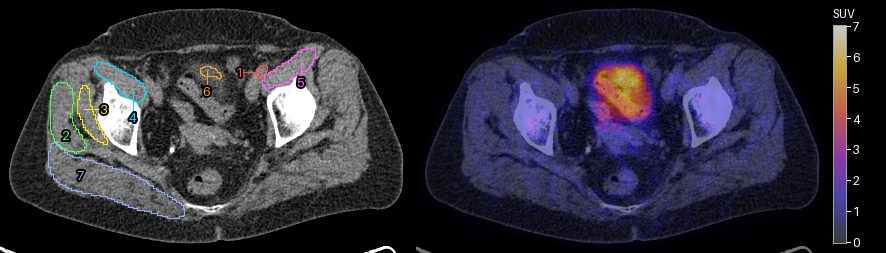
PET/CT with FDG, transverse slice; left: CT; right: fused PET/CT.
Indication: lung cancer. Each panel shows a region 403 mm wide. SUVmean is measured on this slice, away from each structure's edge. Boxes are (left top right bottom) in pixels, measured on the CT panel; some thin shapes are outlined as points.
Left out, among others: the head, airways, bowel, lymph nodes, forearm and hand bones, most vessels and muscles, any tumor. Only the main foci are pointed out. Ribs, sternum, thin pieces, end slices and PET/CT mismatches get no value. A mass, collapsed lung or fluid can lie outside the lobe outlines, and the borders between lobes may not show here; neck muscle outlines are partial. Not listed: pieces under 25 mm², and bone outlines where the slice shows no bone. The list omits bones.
Pelvic level.
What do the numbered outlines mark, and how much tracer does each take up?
1: left external iliac or femoral artery
2: right gluteus medius, SUVmean about 0.7
3: right gluteus minimus, SUVmean about 0.6
4: right iliopsoas, SUVmean about 0.8
5: left iliopsoas, SUVmean about 0.7
6: urinary bladder
7: right gluteus maximus, SUVmean about 0.5
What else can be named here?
Right external iliac or femoral artery: (142 75 153 88)
Left external iliac or femoral vein: (247 74 258 101)
Right external iliac or femoral vein: (150 85 161 104)
Left gluteus maximus: (240 131 367 210); SUVmean about 0.5
Left gluteus medius: (325 71 356 139); SUVmean about 0.7
Left gluteus minimus: (313 69 333 130); SUVmean about 0.7
Increased uptake in or close to the urinary bladder lies at (180 67 228 117); peak SUV 6.3 in this picture.